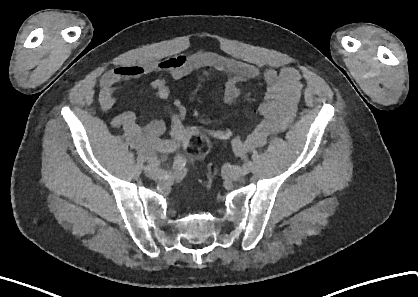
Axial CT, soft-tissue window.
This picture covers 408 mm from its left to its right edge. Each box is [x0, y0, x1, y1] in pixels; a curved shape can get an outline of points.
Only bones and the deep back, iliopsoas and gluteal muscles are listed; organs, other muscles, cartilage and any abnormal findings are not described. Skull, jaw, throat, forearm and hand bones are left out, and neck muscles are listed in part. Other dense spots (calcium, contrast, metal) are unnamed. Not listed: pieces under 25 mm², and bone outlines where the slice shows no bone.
Pelvic level.
Left ilium at outline 324,103 332,106 333,114 324,126 320,144 306,164 281,183 263,234 252,248 244,250 242,240 254,194 253,186 259,180 275,177 301,154. Right ilium at outline 65,106 84,128 92,153 117,177 135,185 156,256 140,250 117,207 108,181 80,156 70,126 60,111. The sacrum is at [139, 186, 253, 264]. Left deep back muscles: [208, 251, 232, 262]. Right deep back muscles at [165, 251, 192, 264]. Left gluteus maximus at outline 327,198 335,200 335,210 318,230 272,261 254,262 251,259 268,238 297,215. The right gluteus maximus is at outline 50,195 61,198 126,237 135,246 139,264 122,264 85,244 51,213 47,202. Left gluteus medius: outline 339,126 347,132 350,143 347,179 338,187 317,194 278,221 271,221 281,192 291,181 317,165 330,144 334,129. Right gluteus medius at outline 47,131 55,132 62,150 76,170 112,198 118,211 116,219 108,219 48,187 42,174 43,137. Left gluteus minimus: [321, 125, 332, 148]. Right gluteus minimus at outline 59,121 66,126 76,151 96,177 82,170 63,147 56,133 56,123. Left iliopsoas at [248, 109, 317, 176]. Right iliopsoas: [82, 114, 141, 179].